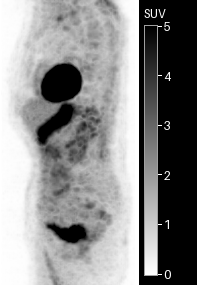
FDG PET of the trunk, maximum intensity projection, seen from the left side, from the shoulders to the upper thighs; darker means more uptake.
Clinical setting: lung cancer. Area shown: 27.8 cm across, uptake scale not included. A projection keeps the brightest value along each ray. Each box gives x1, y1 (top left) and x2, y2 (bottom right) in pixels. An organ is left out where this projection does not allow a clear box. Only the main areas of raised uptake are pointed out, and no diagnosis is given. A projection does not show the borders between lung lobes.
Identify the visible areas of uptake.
| Structure | Location | Uptake |
|---|---|---|
| heart | x1=30 y1=56 x2=85 y2=105 | peak above SUV 5, the top of the scale |
| stomach | x1=32 y1=98 x2=80 y2=158 | peak above SUV 5, the top of the scale |
| urinary bladder | x1=43 y1=220 x2=87 y2=248 | peak above SUV 5, the top of the scale |
| kidney region | x1=54 y1=100 x2=104 y2=171 | peak SUV 4.4 in this picture |
A focus of increased uptake lies at the level of the chest, at x1=55 y1=14 x2=64 y2=23; peak SUV 3.5 in this picture. Focal uptake at the level of the lower neck or upper chest, at x1=104 y1=0 x2=113 y2=6: peak SUV 3.3 in this picture.